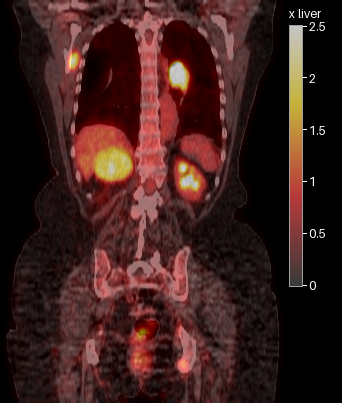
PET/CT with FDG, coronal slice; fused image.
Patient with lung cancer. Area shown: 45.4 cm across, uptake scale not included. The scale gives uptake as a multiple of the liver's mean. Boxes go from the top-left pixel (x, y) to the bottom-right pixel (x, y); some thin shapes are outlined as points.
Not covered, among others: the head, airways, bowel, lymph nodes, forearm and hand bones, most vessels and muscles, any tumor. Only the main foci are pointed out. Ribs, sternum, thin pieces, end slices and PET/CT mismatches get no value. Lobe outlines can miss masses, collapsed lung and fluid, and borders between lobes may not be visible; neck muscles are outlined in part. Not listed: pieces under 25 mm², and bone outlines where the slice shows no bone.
The plane lies in the back part of the trunk.
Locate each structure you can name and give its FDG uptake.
Left kidney (174, 159) to (205, 199): mean uptake 1.8 times the liver's. The liver is at (75, 125) to (130, 180), mean uptake on this slice 1.0 times the whole liver's mean. The left lower lobe is at (170, 75) to (220, 146), mean uptake 0.3 times the liver's. Right lower lobe, (75, 50) to (140, 146), mean uptake 0.3 times the liver's. Left upper lobe (162, 22) to (217, 80): mean uptake 0.3 times the liver's. Right upper lobe (89, 22) to (135, 55): mean uptake 0.3 times the liver's. The spleen is at (181, 134) to (216, 171), mean uptake 0.7 times the liver's. Aorta (160, 87) to (177, 140) and (162, 56) to (168, 80): mean uptake 0.8 times the liver's. Left deep back muscles, (146, 216) to (182, 249) and (151, 0) to (164, 18), mean uptake 0.2 times the liver's. Right deep back muscles, (95, 209) to (135, 261) and (128, 0) to (143, 21), mean uptake 0.3 times the liver's. Left gluteus maximus (204, 272) to (235, 402): mean uptake 0.2 times the liver's. The right gluteus maximus is at (56, 262) to (93, 402), mean uptake 0.3 times the liver's. Left gluteus medius (188, 256) to (202, 305): mean uptake 0.2 times the liver's. Right gluteus medius at (89, 259) to (92, 268). The left psoas is at (165, 187) to (168, 193). Left ilium (171, 247) to (189, 299): mean uptake 0.6 times the liver's. Left ischium (178, 325) to (195, 371): mean uptake 0.6 times the liver's. Right ilium (94, 250) to (110, 296): mean uptake 0.6 times the liver's. Right ischium (86, 341) to (98, 365): mean uptake 0.3 times the liver's. The sacrum is at (105, 262) to (173, 296) and (157, 253) to (159, 258), mean uptake 0.5 times the liver's. Left clavicle: (204, 0) to (208, 2). Right clavicle at (72, 0) to (79, 5). Left scapula, outline (218, 12) (223, 12) (227, 33) (232, 34) (232, 58) (229, 58) (222, 28) (215, 21) (212, 21) (212, 16) (217, 16), mean uptake 0.3 times the liver's. The right scapula is at outline (71, 22) (74, 22) (75, 25) (80, 25) (80, 30) (77, 36) (74, 37) (71, 47) (70, 68) (67, 74) (64, 50) (70, 49) (72, 40) and (49, 3) to (69, 11), mean uptake 0.4 times the liver's. The vertebrae (parts of 17 levels) are at (145, 0) to (148, 5) and (144, 12) to (151, 21) and (131, 19) to (146, 30) and (149, 19) to (162, 30) and (139, 31) to (157, 49) and (141, 50) to (156, 65) and (141, 62) to (156, 77) and (141, 78) to (156, 90) and (141, 91) to (158, 105) and (141, 106) to (158, 118) and (140, 119) to (159, 133) and (138, 134) to (159, 152) and (138, 153) to (164, 168) and (140, 169) to (164, 186) and (133, 187) to (161, 218) and (131, 206) to (135, 215) and (153, 209) to (156, 218) and (140, 212) to (145, 227) and (138, 231) to (143, 246) and (136, 247) to (141, 258) and (150, 256) to (155, 261), mean uptake 0.8 times the liver's. Right ribs: (123, 19) to (131, 27) and (92, 25) to (101, 33) and (135, 34) to (139, 40) and (83, 44) to (88, 52) and (138, 47) to (140, 52) and (79, 59) to (84, 68) and (77, 75) to (80, 80) and (76, 84) to (80, 93) and (74, 103) to (77, 115) and (71, 125) to (74, 133) and (71, 147) to (74, 155) and (76, 172) to (79, 180) and (87, 194) to (90, 199). The left ribs are at (164, 19) to (170, 24) and (198, 28) to (206, 36) and (157, 31) to (161, 40) and (212, 47) to (216, 58) and (217, 66) to (220, 74) and (219, 81) to (223, 86) and (220, 94) to (224, 102) and (220, 109) to (223, 118) and (223, 128) to (226, 136) and (221, 150) to (224, 161) and (215, 178) to (219, 183) and (206, 194) to (208, 199).
Increased uptake in or close to the left kidney lies at (180, 166) to (185, 171) and (181, 175) to (197, 186); brightest of these: peak above 2.5 times the liver's mean, the top of the scale.
A focus of increased uptake lies in the chest, left of the midline, next to the left lower lobe and the left upper lobe, at (169, 62) to (188, 90); peak above 2.5 times the liver's mean, the top of the scale. Focal uptake in the chest, right of the midline, next to the right scapula, at (70, 53) to (77, 68): peak uptake 2.4 times the liver's mean.
There is increased uptake at (122, 156) to (129, 168) (peak uptake 2.1 times the liver's mean).